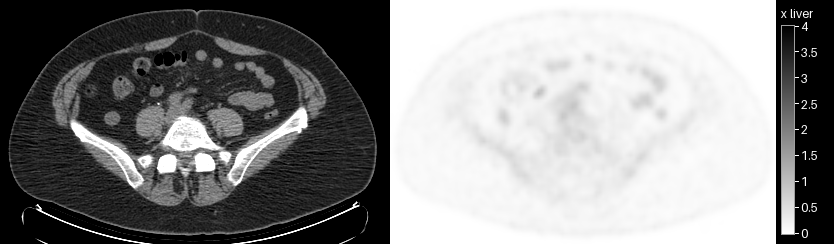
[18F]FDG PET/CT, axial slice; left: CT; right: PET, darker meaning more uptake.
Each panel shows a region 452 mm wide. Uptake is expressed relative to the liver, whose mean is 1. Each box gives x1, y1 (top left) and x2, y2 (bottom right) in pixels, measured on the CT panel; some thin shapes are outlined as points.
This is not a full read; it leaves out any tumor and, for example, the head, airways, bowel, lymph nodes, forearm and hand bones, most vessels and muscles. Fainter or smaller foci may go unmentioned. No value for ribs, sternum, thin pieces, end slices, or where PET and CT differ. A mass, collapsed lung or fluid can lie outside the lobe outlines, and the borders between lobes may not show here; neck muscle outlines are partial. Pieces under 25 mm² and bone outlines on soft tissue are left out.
Lower abdomen, at the iliac crests.
Left common iliac artery at x1=183 y1=99 x2=192 y2=109. Right iliac artery: x1=168 y1=93 x2=182 y2=105. Left common iliac vein at x1=178 y1=106 x2=185 y2=114. Right common iliac vein at x1=165 y1=106 x2=177 y2=122. The left paraspinal muscles are at x1=192 y1=174 x2=228 y2=203, about 0.3 x liver. Right paraspinal muscles x1=144 y1=172 x2=182 y2=204: about 0.3 x liver. Left gluteus medius outline 290,133 297,136 292,146 257,172 247,174 253,160 265,148: about 0.2 x liver. Right gluteus medius outline 84,144 109,155 121,170 121,177 114,175 87,154 83,149: about 0.2 x liver. The left psoas muscle is at x1=209 y1=109 x2=241 y2=136, about 0.2 x liver. Right psoas muscle, x1=136 y1=107 x2=164 y2=137, about 0.3 x liver. Left iliac bone outline 300,108 305,111 306,126 300,131 292,131 275,139 261,149 246,167 240,181 233,184 228,174 238,154 276,131: about 0.4 x liver. Right iliac bone, outline 72,122 120,149 132,161 142,182 133,187 122,168 107,152 80,139 71,126, about 0.5 x liver. Sacrum at x1=138 y1=156 x2=151 y2=166 and x1=220 y1=152 x2=229 y2=161 and x1=160 y1=158 x2=173 y2=163. Vertebra, x1=163 y1=117 x2=218 y2=150 and x1=197 y1=160 x2=210 y2=170 and x1=161 y1=163 x2=173 y2=171, about 0.5 x liver.